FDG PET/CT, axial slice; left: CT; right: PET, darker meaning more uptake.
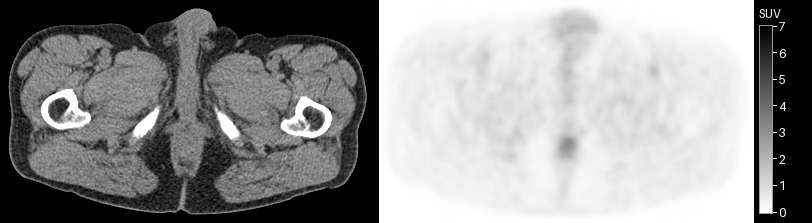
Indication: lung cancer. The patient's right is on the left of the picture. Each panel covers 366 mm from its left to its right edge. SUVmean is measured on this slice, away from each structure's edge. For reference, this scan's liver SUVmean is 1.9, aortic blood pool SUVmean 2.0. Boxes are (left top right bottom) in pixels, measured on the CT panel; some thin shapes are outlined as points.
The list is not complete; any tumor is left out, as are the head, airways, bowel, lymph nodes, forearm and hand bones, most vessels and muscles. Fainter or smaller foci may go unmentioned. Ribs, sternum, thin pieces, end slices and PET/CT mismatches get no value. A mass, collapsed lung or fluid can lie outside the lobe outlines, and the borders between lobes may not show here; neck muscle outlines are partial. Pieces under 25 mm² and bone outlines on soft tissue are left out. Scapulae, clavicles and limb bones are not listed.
Pelvis.
| Structure | Location | Uptake |
|---|---|---|
| left gluteus maximus | (222 146 333 199) | mean SUV 0.6 |
| right gluteus maximus | (35 137 150 190) | mean SUV 0.5 |
| left pelvic bone | (215 108 238 140) | - |
| right pelvic bone | (133 107 158 137) | - |